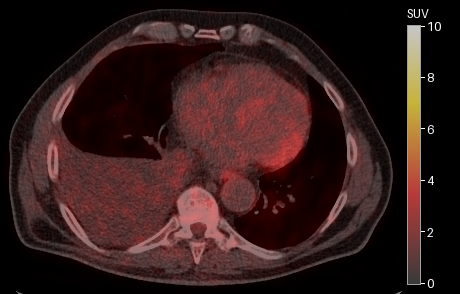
PET/CT with FDG, axial view; PET fused with CT.
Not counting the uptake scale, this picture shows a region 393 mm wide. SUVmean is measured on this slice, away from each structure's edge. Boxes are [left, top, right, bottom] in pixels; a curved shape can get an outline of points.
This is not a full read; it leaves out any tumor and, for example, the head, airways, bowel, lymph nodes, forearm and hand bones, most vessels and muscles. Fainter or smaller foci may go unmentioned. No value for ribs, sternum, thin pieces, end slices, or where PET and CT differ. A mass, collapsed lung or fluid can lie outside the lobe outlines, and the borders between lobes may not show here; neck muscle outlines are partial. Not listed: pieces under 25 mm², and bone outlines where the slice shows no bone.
Thoracic level.
Structures:
Left upper lobe: [299, 77, 346, 153]; SUVmean 0.3
Myocardium: outline 287,83 303,92 309,102 309,131 295,158 286,164 265,165 257,157 278,156 298,136 302,124 301,103 295,96 281,93 260,110 241,116 235,122 234,112 264,89; SUVmean 2.5
Left atrium: [204, 128, 256, 165]; SUVmean 1.5
Right atrium: [171, 74, 230, 145]; SUVmean 1.6
Left ventricle: [234, 94, 301, 156]; SUVmean 1.8
Right ventricle: [208, 63, 286, 115]; SUVmean 1.4
Aorta: [221, 177, 255, 212]; SUVmean 1.3
Left deep back muscles: [202, 246, 253, 270]; SUVmean 1.0
Right deep back muscles: [145, 245, 190, 268]; SUVmean 1.2
Sternum: [195, 30, 218, 38]
Vertebrae (parts of two levels): [174, 188, 230, 250] and [188, 242, 206, 261]
Right ribs: [53, 88, 72, 122] and [48, 145, 56, 181] and outline 60,205 67,208 72,214 87,239 97,248 103,249 104,252 99,252 76,235 65,219 and outline 173,217 177,219 178,226 162,244 138,252 129,252 130,248 158,233
Left ribs: [325, 83, 343, 110] and [347, 134, 355, 165] and [321, 192, 346, 232] and outline 220,219 248,242 280,256 267,258 235,245 229,232 219,226